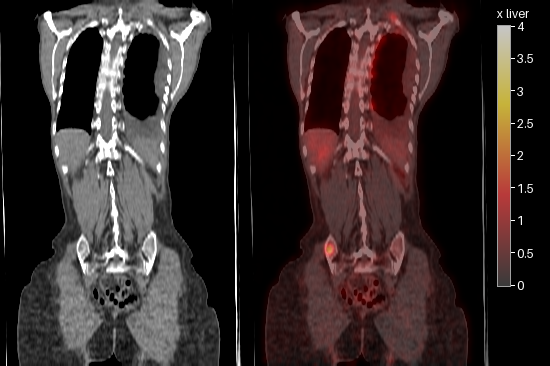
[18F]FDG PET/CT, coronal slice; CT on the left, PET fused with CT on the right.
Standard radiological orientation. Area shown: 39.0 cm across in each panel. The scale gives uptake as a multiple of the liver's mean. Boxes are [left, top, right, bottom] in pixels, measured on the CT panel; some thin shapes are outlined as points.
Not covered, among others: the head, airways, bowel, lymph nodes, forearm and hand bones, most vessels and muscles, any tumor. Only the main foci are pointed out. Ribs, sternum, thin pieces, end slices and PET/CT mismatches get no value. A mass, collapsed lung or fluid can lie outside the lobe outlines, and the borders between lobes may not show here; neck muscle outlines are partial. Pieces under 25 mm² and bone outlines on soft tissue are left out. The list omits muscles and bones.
The plane lies in the back part of the trunk.
Liver, [59, 128, 88, 168], here 1.0 times the whole liver's mean. The left lower lobe is at [123, 38, 158, 118], mean uptake 0.4 times the liver's. The right lower lobe is at [57, 50, 100, 134], mean uptake 0.3 times the liver's. Left upper lobe at [137, 34, 159, 46]. The right upper lobe is at [68, 28, 102, 58], mean uptake 0.3 times the liver's. Spleen at [138, 141, 157, 165].
A focus of increased uptake lies in the right ilium, at [79, 247, 82, 252]; peak uptake 2.2 times the liver's mean.